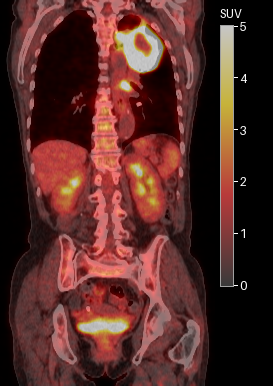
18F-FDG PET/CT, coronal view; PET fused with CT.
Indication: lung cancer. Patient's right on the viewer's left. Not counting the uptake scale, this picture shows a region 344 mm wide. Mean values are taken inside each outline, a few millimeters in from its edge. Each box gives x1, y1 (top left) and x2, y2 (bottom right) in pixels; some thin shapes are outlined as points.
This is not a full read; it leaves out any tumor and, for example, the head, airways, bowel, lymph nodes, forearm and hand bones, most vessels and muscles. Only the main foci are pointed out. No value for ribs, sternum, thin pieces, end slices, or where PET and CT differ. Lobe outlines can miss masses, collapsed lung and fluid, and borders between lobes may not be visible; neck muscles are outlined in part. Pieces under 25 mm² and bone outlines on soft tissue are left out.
The plane lies in the back part of the trunk.
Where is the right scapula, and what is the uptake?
Outline 37,0 63,0 63,3 58,8 52,8 46,12 38,22 23,58 22,81 20,83 17,78 19,52 27,30 36,16; SUVmean 0.8.
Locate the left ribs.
At x1=126 y1=2 x2=134 y2=8 and x1=117 y1=13 x2=121 y2=18 and x1=151 y1=22 x2=158 y2=31 and x1=164 y1=41 x2=170 y2=48 and x1=170 y1=56 x2=174 y2=63 and x1=174 y1=73 x2=177 y2=81 and x1=175 y1=90 x2=181 y2=100 and x1=177 y1=107 x2=181 y2=115 and x1=178 y1=122 x2=182 y2=132 and x1=180 y1=142 x2=183 y2=153 and x1=179 y1=167 x2=181 y2=175 and x1=177 y1=191 x2=178 y2=198.
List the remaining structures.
Right hip bone: x1=52 y1=305 x2=75 y2=363; SUVmean 1.0
Right ribs: x1=83 y1=0 x2=85 y2=5 and x1=88 y1=11 x2=93 y2=16 and x1=54 y1=17 x2=62 y2=25 and x1=93 y1=24 x2=94 y2=29 and x1=41 y1=34 x2=45 y2=42 and x1=35 y1=49 x2=40 y2=57 and x1=31 y1=66 x2=35 y2=72 and x1=29 y1=81 x2=34 y2=91 and x1=29 y1=99 x2=33 y2=110 and x1=27 y1=118 x2=30 y2=126 and x1=27 y1=139 x2=29 y2=149 and x1=30 y1=163 x2=33 y2=173 and x1=37 y1=187 x2=39 y2=196
Left psoas: x1=122 y1=178 x2=129 y2=205
Left femur: x1=169 y1=320 x2=199 y2=368 and x1=164 y1=322 x2=168 y2=327; SUVmean 0.4
Right ilium: x1=57 y1=234 x2=75 y2=289; SUVmean 1.6
Right gluteus medius: x1=38 y1=240 x2=59 y2=297; SUVmean 0.8
Left upper lobe: x1=140 y1=49 x2=174 y2=96 and x1=118 y1=15 x2=139 y2=29; SUVmean 0.4, well below the liver
Spleen: x1=132 y1=135 x2=179 y2=177; SUVmean 2.0, similar to the liver
Left ilium, acetabulum and ischium: x1=132 y1=234 x2=169 y2=364; SUVmean 1.1
Left humerus: x1=174 y1=0 x2=186 y2=5
Left lower lobe: x1=122 y1=84 x2=178 y2=147; SUVmean 0.6, well below the liver
Liver: x1=33 y1=141 x2=85 y2=194; SUVmean 1.8
Right kidney: x1=52 y1=167 x2=85 y2=211; SUVmean 2.7, above the liver
Aorta: x1=118 y1=105 x2=134 y2=138 and x1=111 y1=52 x2=127 y2=80; SUVmean 1.2, below the liver
Left gluteus maximus: x1=194 y1=300 x2=195 y2=304
Left scapula: x1=150 y1=0 x2=184 y2=36 and x1=183 y1=45 x2=192 y2=87; SUVmean 0.9
Sacrum: x1=74 y1=249 x2=140 y2=286; SUVmean 1.7
Vertebrae (parts of 17 levels): x1=100 y1=0 x2=117 y2=3 and x1=83 y1=0 x2=101 y2=10 and x1=111 y1=0 x2=128 y2=12 and x1=94 y1=11 x2=115 y2=29 and x1=96 y1=28 x2=112 y2=40 and x1=98 y1=41 x2=111 y2=53 and x1=100 y1=54 x2=107 y2=57 and x1=100 y1=79 x2=106 y2=81 and x1=100 y1=88 x2=108 y2=91 and x1=96 y1=92 x2=110 y2=104 and x1=93 y1=105 x2=114 y2=119 and x1=92 y1=120 x2=115 y2=134 and x1=91 y1=137 x2=119 y2=153 and x1=91 y1=154 x2=119 y2=170 and x1=113 y1=172 x2=118 y2=183 and x1=94 y1=174 x2=99 y2=185 and x1=88 y1=187 x2=104 y2=211 and x1=112 y1=189 x2=120 y2=203 and x1=94 y1=204 x2=107 y2=226 and x1=111 y1=204 x2=126 y2=222 and x1=94 y1=221 x2=106 y2=241 and x1=113 y1=221 x2=129 y2=237 and x1=82 y1=238 x2=103 y2=254 and x1=116 y1=240 x2=131 y2=256 and x1=100 y1=255 x2=120 y2=261; SUVmean 2.0
Left clavicle: x1=146 y1=0 x2=150 y2=1
Left kidney: x1=125 y1=154 x2=163 y2=220; SUVmean 2.2, above the liver
Right gluteus maximus: x1=15 y1=266 x2=42 y2=385; SUVmean 0.5
Right upper lobe: x1=34 y1=11 x2=97 y2=89; SUVmean 0.3, well below the liver
Left gluteus minimus: x1=163 y1=294 x2=172 y2=308
Right lower lobe: x1=30 y1=69 x2=98 y2=149; SUVmean 0.5, well below the liver
Left gluteus medius: x1=161 y1=244 x2=195 y2=316; SUVmean 0.7
Increased uptake in or close to the left kidney lies at x1=132 y1=165 x2=142 y2=175, x1=140 y1=186 x2=143 y2=192 and x1=148 y1=180 x2=150 y2=183; brightest of these: peak above SUV 5, the top of the scale. On PET there is increased uptake at x1=63 y1=189 x2=69 y2=192 and x1=71 y1=180 x2=77 y2=186, in or next to the right kidney (highest among them: peak above SUV 5, the top of the scale).
An area of increased uptake lies in the chest, left of the midline, next to the left upper lobe, covering x1=113 y1=19 x2=164 y2=72; peak above SUV 5, the top of the scale. Focal uptake in the chest, left of the midline, next to the aorta, at x1=121 y1=81 x2=131 y2=91: peak above SUV 5, the top of the scale.
Further areas of uptake in the abdomen or pelvis: x1=79 y1=320 x2=126 y2=333; peak above SUV 5, the top of the scale.